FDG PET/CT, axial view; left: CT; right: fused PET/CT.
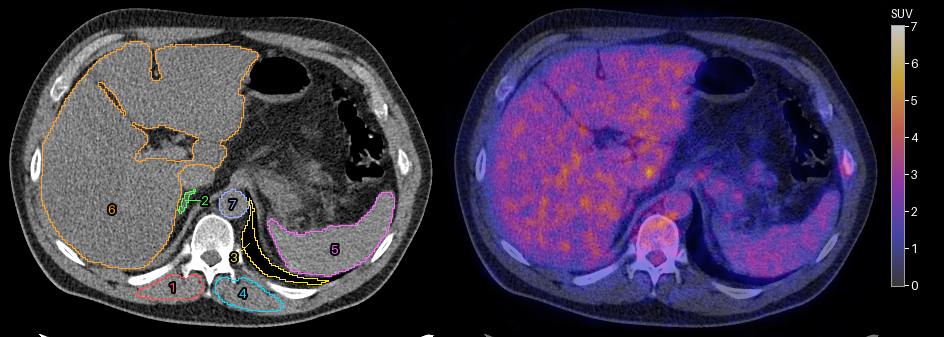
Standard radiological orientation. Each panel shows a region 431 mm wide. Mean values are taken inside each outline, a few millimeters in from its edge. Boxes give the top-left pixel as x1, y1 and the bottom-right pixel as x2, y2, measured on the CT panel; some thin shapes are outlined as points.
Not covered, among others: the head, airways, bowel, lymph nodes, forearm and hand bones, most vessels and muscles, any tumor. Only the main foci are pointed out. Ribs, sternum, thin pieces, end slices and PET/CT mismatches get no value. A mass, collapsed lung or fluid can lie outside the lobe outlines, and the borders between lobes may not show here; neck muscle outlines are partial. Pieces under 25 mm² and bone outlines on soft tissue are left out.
Level of the lung bases and upper abdomen.
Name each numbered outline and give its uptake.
1: right paraspinal muscles, mean SUV 0.8
2: right adrenal
3: lower lobe of the left lung
4: left paraspinal muscles, mean SUV 0.7
5: spleen, mean SUV 2.2
6: liver, mean SUV 2.8
7: aorta, mean SUV 2.5
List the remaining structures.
Stomach with its contents: x1=239 y1=54 x2=312 y2=102 and x1=255 y1=171 x2=303 y2=217; mean SUV 1.0
IVC: x1=179 y1=165 x2=214 y2=188; mean SUV 3.2
Portal or splenic vein: x1=136 y1=145 x2=186 y2=160; mean SUV 2.7
Vertebra: x1=184 y1=215 x2=234 y2=285; mean SUV 2.8 outside the focus
Right ribs: x1=50 y1=82 x2=62 y2=99 and x1=32 y1=148 x2=40 y2=179 and x1=56 y1=240 x2=83 y2=264 and x1=182 y1=246 x2=189 y2=254 and outline 171,264 170,269 147,282 141,284 130,284 128,282 128,278 148,274
Left ribs: x1=375 y1=105 x2=386 y2=114 and x1=398 y1=149 x2=408 y2=173 and x1=372 y1=234 x2=392 y2=261 and x1=232 y1=250 x2=241 y2=262 and x1=269 y1=284 x2=317 y2=297
A focus of increased uptake lies at the edge of the spine, at x1=211 y1=213 x2=230 y2=227; SUV up to 4.6 here. Uptake next to a vertebra can come from degenerative change or muscle, though infection, inflammation or a tumor can look alike.